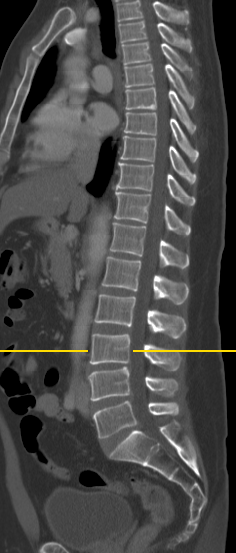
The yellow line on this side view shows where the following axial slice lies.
The slice is at L3.
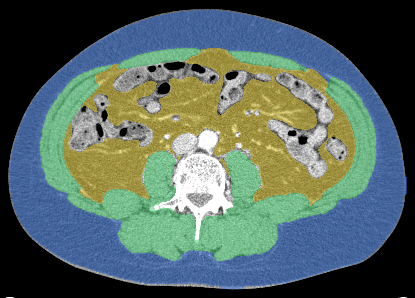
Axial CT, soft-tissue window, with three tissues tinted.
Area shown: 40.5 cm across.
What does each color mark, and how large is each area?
Blue: subcutaneous fat, 318 cm²
Green: skeletal muscle, 193 cm²
Yellow: visceral fat, 190 cm²